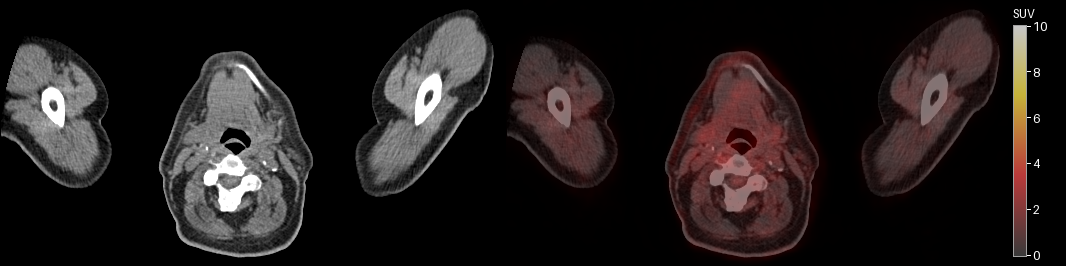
FDG PET/CT, axial slice; CT on the left, PET fused with CT on the right.
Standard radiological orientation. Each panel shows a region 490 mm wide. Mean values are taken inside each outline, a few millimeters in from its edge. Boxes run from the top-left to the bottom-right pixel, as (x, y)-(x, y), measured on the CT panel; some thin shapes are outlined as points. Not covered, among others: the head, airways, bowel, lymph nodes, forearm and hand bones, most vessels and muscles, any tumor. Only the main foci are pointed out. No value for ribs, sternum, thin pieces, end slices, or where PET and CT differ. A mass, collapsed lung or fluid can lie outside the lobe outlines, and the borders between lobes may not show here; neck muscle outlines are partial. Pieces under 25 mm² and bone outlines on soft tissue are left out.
Upper neck.
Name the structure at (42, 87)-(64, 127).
Right humerus, SUVmean 0.7.
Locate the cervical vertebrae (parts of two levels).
At (204, 156)-(245, 185) and (241, 175)-(260, 188) and (218, 184)-(257, 209).
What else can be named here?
Left humerus: (414, 73)-(441, 125); SUVmean 0.5